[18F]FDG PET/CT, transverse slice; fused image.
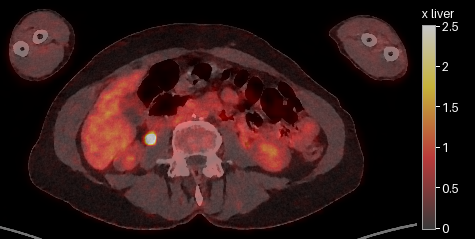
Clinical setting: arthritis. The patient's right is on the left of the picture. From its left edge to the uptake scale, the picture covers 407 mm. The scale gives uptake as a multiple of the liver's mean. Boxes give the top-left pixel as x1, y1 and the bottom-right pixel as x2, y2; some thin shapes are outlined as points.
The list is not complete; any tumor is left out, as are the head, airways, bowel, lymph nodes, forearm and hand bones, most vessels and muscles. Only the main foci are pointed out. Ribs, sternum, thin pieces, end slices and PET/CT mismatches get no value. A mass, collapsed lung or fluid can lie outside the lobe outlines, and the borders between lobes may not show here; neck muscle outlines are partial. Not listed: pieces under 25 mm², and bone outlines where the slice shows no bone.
Abdominal level.
Anatomy and uptake:
- Gallbladder: x1=119 y1=94 x2=144 y2=123; mean uptake 0.5 times the liver's
- Left kidney: x1=252 y1=143 x2=290 y2=171; mean uptake 0.9 times the liver's
- Right kidney: x1=114 y1=146 x2=141 y2=169
- Liver: x1=80 y1=67 x2=145 y2=168; mean uptake on this slice 1.0 times the whole liver's mean
- Stomach: x1=180 y1=61 x2=216 y2=88
- Left deep back muscles: x1=205 y1=171 x2=263 y2=215; mean uptake 0.2 times the liver's
- Right deep back muscles: x1=128 y1=175 x2=192 y2=217; mean uptake 0.2 times the liver's
- Left psoas: x1=221 y1=130 x2=251 y2=164; mean uptake 0.2 times the liver's
- Right psoas: x1=142 y1=128 x2=169 y2=166; mean uptake 0.2 times the liver's outside the focus
- Vertebrae (parts of two levels): x1=157 y1=123 x2=233 y2=175 and x1=203 y1=166 x2=215 y2=175 and x1=176 y1=167 x2=187 y2=175 and x1=196 y1=189 x2=201 y2=202; mean uptake 0.5 times the liver's
There is a focus of increased uptake over the right psoas (peak above 2.5 times the liver's mean, the top of the scale), at x1=145 y1=134 x2=155 y2=143.